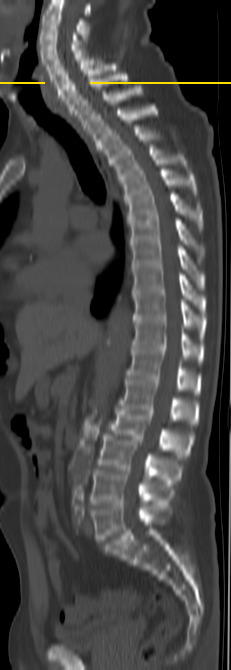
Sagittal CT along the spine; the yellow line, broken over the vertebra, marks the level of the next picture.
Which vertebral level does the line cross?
The slice is at C6.
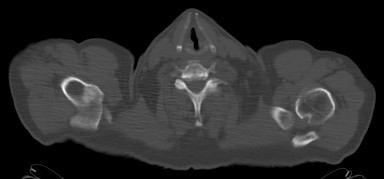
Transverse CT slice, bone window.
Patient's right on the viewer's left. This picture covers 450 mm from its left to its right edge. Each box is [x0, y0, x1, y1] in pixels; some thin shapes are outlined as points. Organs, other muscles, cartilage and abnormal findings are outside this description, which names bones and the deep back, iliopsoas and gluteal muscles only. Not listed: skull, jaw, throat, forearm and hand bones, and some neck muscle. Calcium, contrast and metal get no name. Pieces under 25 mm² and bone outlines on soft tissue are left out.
On this slice:
- C6 vertebra: [171, 62, 215, 80]
- Part of C7: outline 212,78 226,83 219,83 216,90 207,92 200,102 201,124 198,126 195,124 195,107 188,92 175,82 178,79 182,81 191,92 197,94
- Left clavicle: [271, 107, 294, 128]
- Left humerus: [295, 87, 334, 124]
- Right humerus: [60, 75, 102, 108]
- Left scapula: [293, 130, 319, 145]
- Right scapula: [71, 103, 102, 127]
- Left deep back muscles (part): [204, 98, 224, 128]
- Right deep back muscles (part): [166, 95, 189, 125]